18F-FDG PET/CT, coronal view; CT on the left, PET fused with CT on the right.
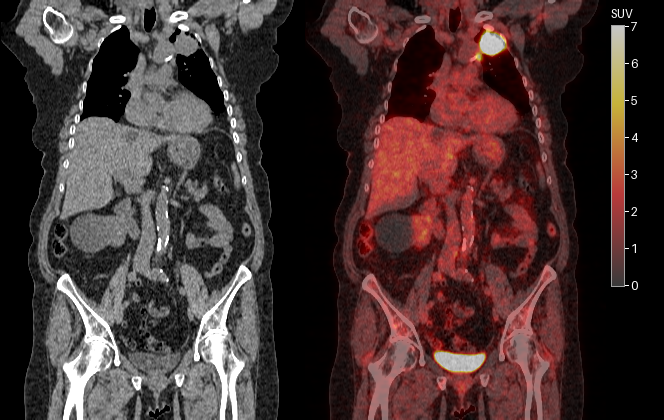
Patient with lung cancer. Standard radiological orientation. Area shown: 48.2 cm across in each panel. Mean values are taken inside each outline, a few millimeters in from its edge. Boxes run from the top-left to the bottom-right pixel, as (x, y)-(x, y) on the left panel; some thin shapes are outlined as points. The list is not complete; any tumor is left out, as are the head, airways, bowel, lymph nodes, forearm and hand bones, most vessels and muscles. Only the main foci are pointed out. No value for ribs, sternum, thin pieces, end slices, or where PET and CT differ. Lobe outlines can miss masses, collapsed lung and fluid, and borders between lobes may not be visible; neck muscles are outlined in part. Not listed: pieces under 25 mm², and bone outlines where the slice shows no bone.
The plane lies in the middle of the trunk.
| Structure | Location | Uptake |
|---|---|---|
| left adrenal gland | (181, 195)-(187, 200) | - |
| urinary bladder | (128, 352)-(179, 370) | peak above SUV 7, the top of the scale |
| right kidney | (76, 216)-(126, 246) | SUVmean 1.5 |
| liver | (60, 118)-(179, 218) | SUVmean 2.4 |
| right lower lobe | (102, 112)-(120, 121) | - |
| right middle lobe | (80, 88)-(130, 119) | SUVmean 0.7 |
| left upper lobe | (176, 49)-(224, 113) and (170, 30)-(179, 40) | SUVmean 0.5 |
| right upper lobe | (86, 26)-(137, 93) | SUVmean 0.4 |
| pancreas | (188, 182)-(207, 200) | SUVmean 1.2 |
| spleen | (231, 163)-(238, 186) | - |
| stomach | (167, 137)-(199, 168) | SUVmean 2.0 |
| right thyroid lobe | (138, 0)-(144, 12) | - |
| myocardium | outline (176, 92) (191, 92) (203, 99) (210, 109) (210, 125) (200, 132) (178, 132) (164, 125) (161, 121) (161, 116) (164, 116) (176, 126) (185, 127) (186, 129) (201, 126) (206, 119) (203, 107) (196, 100) (189, 96) (173, 98) | SUVmean 1.6 |
| right atrium | (125, 96)-(158, 128) | SUVmean 1.7 |
| left ventricle | (161, 97)-(205, 128) | SUVmean 2.1 |
| right ventricle | (157, 122)-(168, 128) | - |
| aorta | (155, 189)-(169, 252) and (153, 41)-(174, 63) and (151, 96)-(157, 102) | SUVmean 1.7 |
| left common iliac artery | (153, 266)-(168, 280) | - |
| left iliac artery | (180, 287)-(183, 293) | - |
| right iliac artery | (128, 270)-(135, 280) and (120, 300)-(128, 308) | - |
| left common iliac vein | (140, 262)-(157, 280) | - |
| left iliac vein | (187, 307)-(193, 320) | - |
| right common iliac vein | (132, 261)-(144, 271) | SUVmean 2.0 |
| right iliac vein | (115, 309)-(122, 323) | - |
| inferior vena cava | (135, 193)-(154, 260) and (136, 178)-(142, 183) | SUVmean 1.9 |
| portal and splenic vein | (114, 171)-(136, 190) and (185, 180)-(191, 186) | - |
| pulmonary artery | (145, 66)-(170, 83) | SUVmean 2.0 |
| left gluteus medius | (239, 281)-(255, 350) | SUVmean 1.0 |
| right gluteus medius | (46, 292)-(69, 357) | SUVmean 1.0 |
| left gluteus minimus | (227, 298)-(240, 350) | SUVmean 1.0 |
| right gluteus minimus | (67, 298)-(83, 353) | SUVmean 0.9 |
| left iliopsoas | (180, 264)-(233, 314) | SUVmean 1.0 |
| right iliopsoas | outline (121, 266) (125, 266) (124, 290) (116, 314) (113, 320) (108, 323) (85, 303) (81, 294) (95, 302) (100, 302) (112, 276) | SUVmean 1.0 |
| left ilium and acetabulum | outline (241, 264) (249, 270) (250, 278) (238, 287) (227, 307) (226, 318) (224, 319) (226, 336) (211, 336) (207, 339) (207, 342) (203, 342) (197, 349) (198, 359) (195, 361) (194, 345) (202, 317) (208, 309) (214, 306) (230, 290) | SUVmean 1.5 |
| left inferior pubic (ischiopubic) ramus | (175, 373)-(183, 385) | - |
| right ilium and acetabulum | outline (63, 274) (69, 276) (84, 303) (106, 322) (116, 345) (118, 365) (115, 365) (115, 358) (111, 351) (97, 344) (87, 344) (85, 342) (86, 330) (80, 309) (67, 293) (57, 288) (57, 281) | SUVmean 1.6 |
| right inferior pubic (ischiopubic) ramus | (131, 375)-(141, 389) | SUVmean 1.7 |
| left clavicle | (169, 11)-(186, 21) | SUVmean 1.0 |
| right clavicle | (110, 15)-(124, 21) | - |
| left femur | (201, 334)-(243, 419) | SUVmean 0.9 |
| right femur | (63, 341)-(110, 419) | SUVmean 0.9 |
| left humerus | (243, 0)-(250, 3) | - |
| right humerus | (43, 6)-(72, 42) | SUVmean 0.8 |
| right ribs | (112, 26)-(120, 31) and (98, 39)-(102, 46) and (89, 60)-(92, 70) and (82, 82)-(85, 91) and (80, 101)-(81, 110) and (75, 114)-(78, 123) and (70, 126)-(74, 134) and (68, 139)-(72, 147) and (63, 159)-(67, 166) and (59, 184)-(62, 190) | - |
| left ribs | (178, 24)-(188, 31) and (195, 34)-(200, 42) and (208, 58)-(212, 66) and (217, 77)-(221, 85) and (223, 92)-(227, 98) and (227, 105)-(231, 115) and (231, 118)-(235, 128) and (233, 133)-(238, 141) and (237, 152)-(240, 160) and (242, 176)-(245, 183) | - |
Focal uptake in the chest, left of the midline, next to the left upper lobe and the aorta, at (170, 30)-(201, 61): peak above SUV 7, the top of the scale.